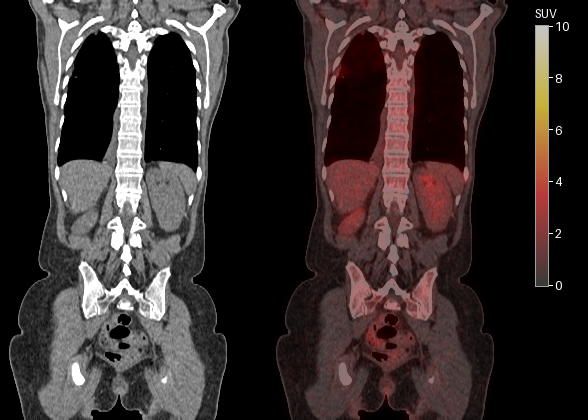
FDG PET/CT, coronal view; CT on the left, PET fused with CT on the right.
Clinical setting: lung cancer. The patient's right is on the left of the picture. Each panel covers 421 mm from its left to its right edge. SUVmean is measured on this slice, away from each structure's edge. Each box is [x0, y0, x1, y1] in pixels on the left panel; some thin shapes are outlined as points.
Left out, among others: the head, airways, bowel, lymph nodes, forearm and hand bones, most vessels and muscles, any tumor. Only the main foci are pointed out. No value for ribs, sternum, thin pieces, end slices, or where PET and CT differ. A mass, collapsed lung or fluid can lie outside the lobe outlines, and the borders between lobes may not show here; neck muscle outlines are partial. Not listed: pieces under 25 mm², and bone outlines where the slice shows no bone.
The plane lies in the back part of the trunk.
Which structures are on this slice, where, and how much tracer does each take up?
[{"structure": "left kidney", "location": "[146, 169, 184, 230]", "uptake": "SUVmean 2.0"}, {"structure": "liver", "location": "[60, 159, 109, 213]", "uptake": "SUVmean 1.8"}, {"structure": "left lower lobe", "location": "[145, 41, 196, 170]", "uptake": "SUVmean 0.5"}, {"structure": "right lower lobe", "location": "[57, 66, 119, 164]", "uptake": "SUVmean 0.5"}, {"structure": "left upper lobe", "location": "[153, 34, 181, 48]"}, {"structure": "right upper lobe", "location": "[71, 32, 116, 80]", "uptake": "SUVmean 1.0"}, {"structure": "spleen", "location": "[159, 161, 194, 194]", "uptake": "SUVmean 1.6"}, {"structure": "left deep back muscles", "location": "[132, 244, 167, 286] and [138, 0, 155, 27]", "uptake": "SUVmean 0.6"}, {"structure": "right deep back muscles", "location": "[84, 242, 119, 284] and [113, 0, 131, 27]", "uptake": "SUVmean 0.7"}, {"structure": "left gluteus maximus", "location": "[150, 296, 202, 419]", "uptake": "SUVmean 0.5"}, {"structure": "right gluteus maximus", "location": "[41, 287, 94, 419]", "uptake": "SUVmean 0.5"}, {"structure": "left gluteus medius", "location": "[167, 287, 172, 297]"}, {"structure": "right gluteus medius", "location": "[78, 277, 82, 290]"}, {"structure": "left psoas", "location": "[142, 184, 150, 222]"}, {"structure": "right psoas", "location": "[101, 184, 112, 220]"}, {"structure": "left ilium", "location": "[146, 266, 169, 320]", "uptake": "SUVmean 1.6"}, {"structure": "left ischium", "location": "[162, 377, 166, 381]"}, {"structure": "right ilium", "location": "[78, 261, 102, 318]", "uptake": "SUVmean 1.4"}, {"structure": "right ischium", "location": "[71, 362, 84, 383]"}, {"structure": "sacrum", "location": "outline 124,277 134,291 142,292 143,299 152,304 150,318 140,312 139,302 133,293 129,293 125,286 121,287 119,293 107,304 105,310 98,314 96,302 106,297 104,289 106,291 115,289 and [117, 300, 133, 308]", "uptake": "SUVmean 1.4"}, {"structure": "right clavicle", "location": "[72, 0, 78, 1]"}, {"structure": "left scapula", "location": "outline 214,4 220,4 224,12 214,19 205,32 208,51 208,104 205,108 203,99 206,93 206,45 203,37 196,29 189,27 189,24 191,26 205,24 212,16", "uptake": "SUVmean 0.8"}, {"structure": "right scapula", "location": "outline 59,19 62,19 69,24 70,22 76,23 73,27 70,27 64,32 64,35 61,39 61,44 59,47 60,70 57,90 58,102 57,104 55,104 54,96 59,72 58,47 61,36 and [43, 0, 53, 3]", "uptake": "SUVmean 1.1"}, {"structure": "vertebrae (parts of 17 levels)", "location": "[132, 0, 136, 3] and [132, 9, 136, 18] and [128, 21, 140, 31] and [113, 28, 152, 44] and [137, 41, 143, 51] and [120, 43, 128, 50] and [122, 60, 130, 72] and [132, 60, 142, 74] and [121, 73, 141, 89] and [120, 90, 139, 104] and [120, 105, 140, 119] and [118, 120, 140, 136] and [117, 137, 140, 153] and [116, 154, 141, 171] and [116, 174, 141, 192] and [116, 193, 139, 211] and [107, 217, 121, 248] and [132, 217, 145, 230] and [111, 232, 115, 248] and [130, 234, 135, 245] and [136, 234, 140, 246] and [121, 244, 131, 261] and [123, 264, 130, 275]", "uptake": "SUVmean 1.8"}, {"structure": "right ribs", "location": "[79, 17, 103, 35] and [101, 26, 114, 35] and [71, 37, 81, 51] and [113, 41, 119, 48] and [117, 52, 122, 63] and [66, 58, 72, 70] and [120, 67, 122, 76] and [63, 77, 67, 89] and [61, 94, 65, 108] and [59, 116, 63, 128] and [54, 139, 58, 151] and [54, 167, 58, 177] and [62, 189, 65, 200]"}, {"structure": "left ribs", "location": "[165, 21, 188, 35] and [153, 28, 166, 35] and [186, 41, 194, 53] and [145, 41, 150, 50] and [142, 54, 145, 65] and [193, 60, 199, 70] and [141, 71, 144, 78] and [196, 81, 199, 89] and [196, 97, 199, 108] and [196, 118, 199, 130] and [197, 141, 199, 151] and [196, 167, 200, 179] and [189, 195, 192, 203]"}]